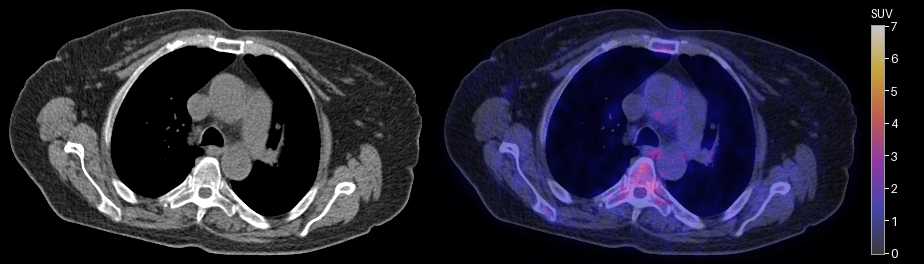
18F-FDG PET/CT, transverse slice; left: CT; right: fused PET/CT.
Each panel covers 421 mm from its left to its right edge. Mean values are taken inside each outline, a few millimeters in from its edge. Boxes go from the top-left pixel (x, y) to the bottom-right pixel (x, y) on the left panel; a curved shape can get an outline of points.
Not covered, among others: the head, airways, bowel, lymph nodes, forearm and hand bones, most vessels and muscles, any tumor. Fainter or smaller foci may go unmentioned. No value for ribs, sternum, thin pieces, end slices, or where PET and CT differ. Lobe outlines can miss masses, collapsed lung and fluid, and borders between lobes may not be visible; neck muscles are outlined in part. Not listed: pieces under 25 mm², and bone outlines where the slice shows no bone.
Chest.
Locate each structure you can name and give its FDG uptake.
[{"structure": "left lower lobe", "location": "(235, 190) to (295, 214)"}, {"structure": "left upper lobe", "location": "(232, 55) to (319, 201)", "uptake": "SUVmean 0.6"}, {"structure": "right upper lobe", "location": "(112, 47) to (234, 195)", "uptake": "SUVmean 0.5"}, {"structure": "aorta", "location": "(209, 75) to (243, 120) and (221, 147) to (251, 180)", "uptake": "SUVmean 1.3"}, {"structure": "pulmonary artery", "location": "(243, 92) to (268, 155)", "uptake": "SUVmean 1.2"}, {"structure": "left deep back muscles", "location": "(206, 209) to (240, 231)", "uptake": "SUVmean 1.0"}, {"structure": "right deep back muscles", "location": "(166, 204) to (195, 221)", "uptake": "SUVmean 1.1"}, {"structure": "left scapula", "location": "outline (343, 182) (353, 184) (353, 191) (349, 194) (339, 194) (328, 210) (303, 233) (307, 225) (323, 212) (333, 197) (337, 185)"}, {"structure": "right scapula", "location": "outline (69, 142) (83, 148) (83, 166) (103, 194) (119, 209) (118, 218) (100, 209) (101, 195) (85, 174) (80, 157) (65, 150)", "uptake": "SUVmean 1.5"}, {"structure": "sternum", "location": "(212, 37) to (246, 53)"}, {"structure": "vertebrae (parts of two levels)", "location": "outline (206, 158) (217, 161) (220, 173) (217, 191) (231, 202) (234, 214) (227, 214) (215, 204) (201, 206) (194, 201) (170, 206) (173, 199) (192, 189) (196, 165) and (198, 207) to (205, 220)", "uptake": "SUVmean 2.4"}, {"structure": "right ribs", "location": "outline (163, 46) (167, 50) (135, 78) (118, 105) (107, 143) (107, 122) (116, 96) (133, 73) and (160, 177) to (190, 205) and (113, 181) to (135, 201)"}, {"structure": "left ribs", "location": "(291, 66) to (315, 101) and (287, 189) to (315, 220) and (235, 197) to (266, 226)"}]